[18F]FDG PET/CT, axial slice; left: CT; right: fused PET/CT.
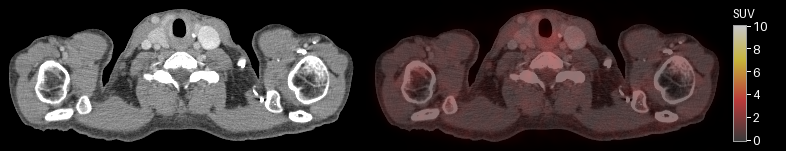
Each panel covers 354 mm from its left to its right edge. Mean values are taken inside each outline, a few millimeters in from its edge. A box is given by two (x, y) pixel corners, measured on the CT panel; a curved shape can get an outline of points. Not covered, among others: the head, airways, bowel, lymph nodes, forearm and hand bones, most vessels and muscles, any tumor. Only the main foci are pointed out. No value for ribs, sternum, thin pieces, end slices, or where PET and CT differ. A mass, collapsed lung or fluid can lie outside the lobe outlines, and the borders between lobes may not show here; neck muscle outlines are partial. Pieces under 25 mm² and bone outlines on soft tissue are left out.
Level of the lower cervical spine.
[{"structure": "right lobe of the thyroid", "location": "(149, 28)-(168, 47)"}, {"structure": "left paraspinal muscles (part)", "location": "(188, 86)-(210, 111)", "uptake": "mean SUV 0.7"}, {"structure": "right paraspinal muscles (part)", "location": "(149, 86)-(174, 110)", "uptake": "mean SUV 0.8"}, {"structure": "left clavicle", "location": "(260, 90)-(280, 111)"}, {"structure": "right clavicle", "location": "(76, 95)-(91, 113)"}, {"structure": "left humerus", "location": "(288, 55)-(328, 103)", "uptake": "mean SUV 0.5"}, {"structure": "right humerus", "location": "(35, 60)-(70, 105)", "uptake": "mean SUV 0.8"}, {"structure": "left scapula", "location": "(290, 110)-(310, 122)"}, {"structure": "right scapula", "location": "(46, 104)-(72, 120)"}, {"structure": "vertebrae (parts of two levels)", "location": "(163, 52)-(196, 68) and (151, 62)-(159, 67) and (155, 71)-(179, 90) and (192, 71)-(217, 81) and (189, 75)-(200, 81)", "uptake": "mean SUV 1.5"}]